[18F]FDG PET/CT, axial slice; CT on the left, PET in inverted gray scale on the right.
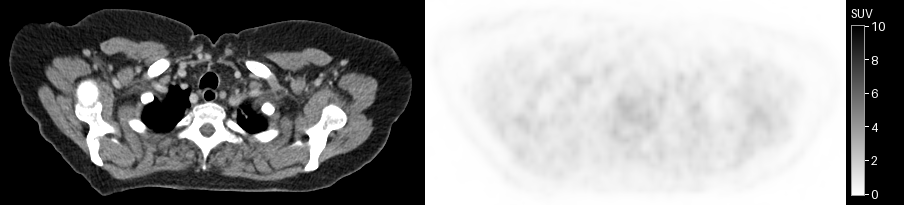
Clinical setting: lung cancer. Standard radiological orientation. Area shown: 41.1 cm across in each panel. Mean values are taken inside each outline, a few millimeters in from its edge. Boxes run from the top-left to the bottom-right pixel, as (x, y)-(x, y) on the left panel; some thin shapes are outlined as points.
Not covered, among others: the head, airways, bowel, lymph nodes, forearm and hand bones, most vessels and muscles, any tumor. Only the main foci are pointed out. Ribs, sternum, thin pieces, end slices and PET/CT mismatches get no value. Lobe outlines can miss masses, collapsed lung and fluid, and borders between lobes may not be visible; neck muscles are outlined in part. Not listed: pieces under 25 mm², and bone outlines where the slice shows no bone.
The slice passes through the thoracic inlet.
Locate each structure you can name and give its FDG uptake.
The left upper lobe is at (238, 109)-(265, 132). The right upper lobe is at (143, 87)-(189, 129), SUVmean 0.9. Left deep back muscles (210, 144)-(243, 169): SUVmean 1.2. Right deep back muscles, (167, 141)-(200, 165), SUVmean 1.0. Left clavicle: (246, 61)-(270, 78). Right clavicle at (148, 59)-(169, 78). Left humerus at (330, 104)-(341, 110). Right humerus: (76, 80)-(100, 105). The left scapula is at (304, 106)-(345, 170), SUVmean 1.6. Right scapula (75, 103)-(115, 165): SUVmean 1.4. The vertebrae (parts of two levels) are at (193, 103)-(225, 118) and outline (195, 118) (220, 119) (224, 129) (242, 140) (238, 143) (219, 140) (204, 157) (203, 149) (192, 138) (178, 137) (178, 133) (188, 129), SUVmean 1.6. Right ribs: (141, 93)-(152, 103) and (178, 115)-(191, 125) and (130, 121)-(145, 131). Left ribs: (263, 104)-(272, 114) and (225, 120)-(244, 133) and (255, 130)-(277, 140).